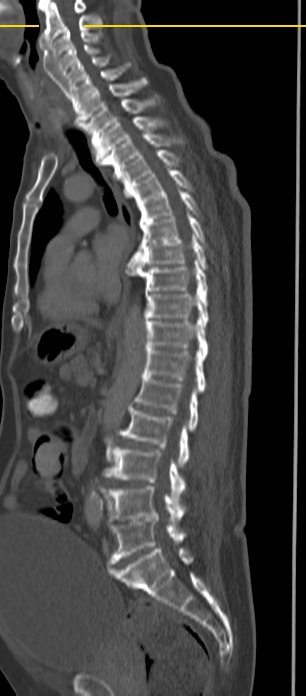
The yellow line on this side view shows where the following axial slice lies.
Level: C2.
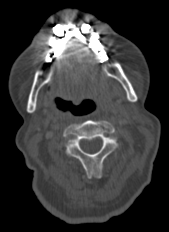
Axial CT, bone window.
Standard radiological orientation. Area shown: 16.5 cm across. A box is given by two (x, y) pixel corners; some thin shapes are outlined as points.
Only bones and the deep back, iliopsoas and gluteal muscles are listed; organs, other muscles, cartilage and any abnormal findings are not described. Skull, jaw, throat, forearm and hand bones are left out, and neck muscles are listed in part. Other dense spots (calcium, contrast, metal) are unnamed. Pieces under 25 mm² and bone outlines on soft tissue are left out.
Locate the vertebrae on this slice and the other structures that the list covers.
C2: (63, 121)-(117, 178)